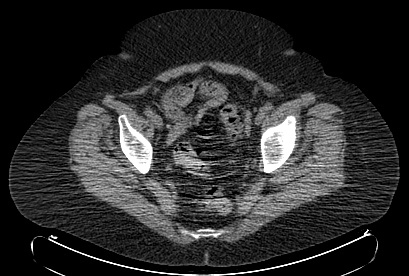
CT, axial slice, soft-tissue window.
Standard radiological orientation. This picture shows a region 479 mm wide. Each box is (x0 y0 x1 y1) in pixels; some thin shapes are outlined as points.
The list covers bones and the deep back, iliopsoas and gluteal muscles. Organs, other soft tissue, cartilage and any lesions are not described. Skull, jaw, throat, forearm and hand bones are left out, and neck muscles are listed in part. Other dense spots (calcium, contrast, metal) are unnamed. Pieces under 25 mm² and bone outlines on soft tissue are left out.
Pelvic level.
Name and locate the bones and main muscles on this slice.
On this slice:
Left iliac bone and acetabulum: (261 116 295 172)
Right iliac bone: (118 116 151 173)
Coccyx or lowest sacrum: (182 230 223 237)
Left gluteus maximus: outline 337,167 340,170 340,180 333,189 285,211 250,235 236,235 241,222 269,195 305,177
Right gluteus maximus: outline 77,169 110,177 138,192 165,215 183,238 171,239 95,195 84,186
Left gluteus medius: (280 123 340 181)
Right gluteus medius: (71 122 134 182)
Left gluteus minimus: outline 308,120 316,123 311,142 306,152 295,163 286,166
Right gluteus minimus: outline 103,116 109,118 115,143 130,166 120,162 105,146 100,132
Left iliopsoas muscle: (263 98 307 126)
Right iliopsoas muscle: (114 103 152 138)